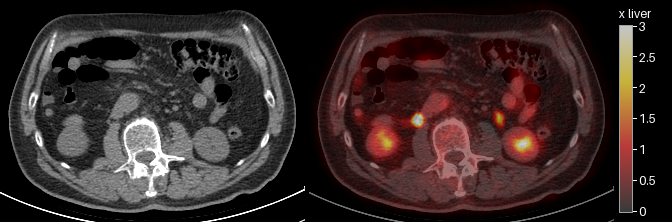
18F-FDG PET/CT, axial view; left: CT; right: fused PET/CT.
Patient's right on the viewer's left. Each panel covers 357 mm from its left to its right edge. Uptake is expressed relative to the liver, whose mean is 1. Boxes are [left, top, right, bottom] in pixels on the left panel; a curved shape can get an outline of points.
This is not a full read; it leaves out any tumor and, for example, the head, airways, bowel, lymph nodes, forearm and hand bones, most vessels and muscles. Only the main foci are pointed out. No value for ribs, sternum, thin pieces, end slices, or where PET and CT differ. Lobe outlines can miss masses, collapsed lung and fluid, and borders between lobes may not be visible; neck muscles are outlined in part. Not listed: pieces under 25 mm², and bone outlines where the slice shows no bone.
The slice passes through the abdomen.
The left kidney is at [194, 127, 229, 161], mean uptake 1.4 times the liver's. Right kidney, [57, 126, 88, 156], mean uptake 1.4 times the liver's. Aorta at [132, 95, 138, 108]. Inferior vena cava [113, 94, 135, 117]: mean uptake 0.7 times the liver's. Left deep back muscles, [158, 165, 219, 197], mean uptake 0.2 times the liver's. Right deep back muscles [81, 173, 145, 200]: mean uptake 0.3 times the liver's. Left psoas, [170, 123, 190, 155], mean uptake 0.2 times the liver's. Right psoas [104, 125, 123, 162]: mean uptake 0.3 times the liver's. Vertebrae (parts of two levels) outline 136,120 147,120 155,126 163,154 183,159 170,160 167,163 168,171 165,172 157,164 150,164 156,157 152,150 141,150 135,154 134,160 144,166 137,168 134,177 131,178 125,169 114,173 114,170 129,159 123,135 127,127 and [146, 166, 163, 195] and [137, 167, 146, 176]: mean uptake 0.6 times the liver's. Right ribs at [29, 94, 36, 107] and [35, 132, 41, 145] and [61, 163, 68, 167]. Left ribs: [265, 93, 274, 105] and [261, 134, 268, 146].
On PET there is increased uptake at [207, 138, 220, 149], in or next to the left kidney (peak above 3 times the liver's mean, the top of the scale). On PET there is increased uptake at [75, 140, 80, 145], in or next to the right kidney (peak uptake 2.3 times the liver's mean).
Further areas of uptake in the abdomen or pelvis: [103, 114, 113, 125]; peak above 3 times the liver's mean, the top of the scale.